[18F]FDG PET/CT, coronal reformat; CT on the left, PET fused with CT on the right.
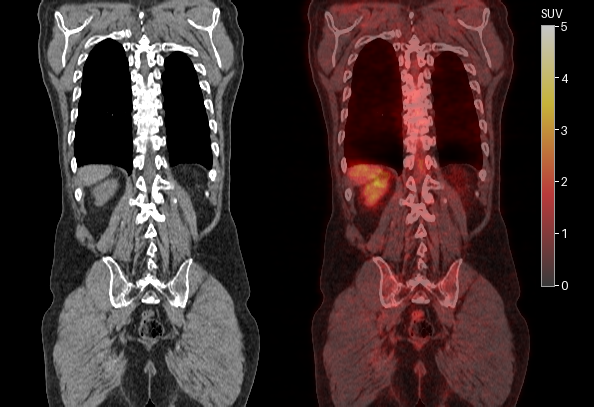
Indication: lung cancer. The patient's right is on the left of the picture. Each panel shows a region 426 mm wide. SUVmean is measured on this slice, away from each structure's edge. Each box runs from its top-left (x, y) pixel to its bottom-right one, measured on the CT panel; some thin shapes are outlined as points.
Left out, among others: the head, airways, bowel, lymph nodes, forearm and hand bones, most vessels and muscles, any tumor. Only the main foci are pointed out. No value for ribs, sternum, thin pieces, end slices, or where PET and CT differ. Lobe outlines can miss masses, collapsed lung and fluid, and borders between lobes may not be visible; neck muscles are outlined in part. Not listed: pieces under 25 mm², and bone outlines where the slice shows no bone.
The plane lies in the back part of the trunk.
Anatomy and uptake:
- Right kidney: (91, 178) to (117, 205); SUVmean 2.5
- Liver: (77, 165) to (111, 185); SUVmean 2.1
- Left lower lobe: (162, 51) to (211, 166); SUVmean 0.5
- Right lower lobe: (74, 54) to (131, 172); SUVmean 0.5
- Right upper lobe: (82, 38) to (123, 85); SUVmean 0.5
- Left deep back muscles: (158, 203) to (189, 278) and (146, 13) to (163, 42); SUVmean 0.7
- Right deep back muscles: (115, 218) to (145, 275) and (119, 13) to (141, 40); SUVmean 0.7
- Left gluteus maximus: (168, 278) to (238, 406); SUVmean 0.5
- Right gluteus maximus: (54, 289) to (119, 406); SUVmean 0.5
- Left gluteus medius: (190, 263) to (205, 288); SUVmean 0.5
- Right gluteus medius: (84, 261) to (109, 307); SUVmean 0.6
- Left ilium: (171, 259) to (192, 307); SUVmean 1.2
- Right ilium: (102, 257) to (127, 307); SUVmean 1.2
- Sacrum: outline (148, 274) (158, 279) (160, 283) (163, 281) (164, 285) (169, 281) (169, 288) (175, 294) (175, 305) (170, 303) (164, 293) (159, 290) (157, 292) (156, 287) (149, 280) (142, 287) (142, 292) (137, 293) (127, 305) (124, 305) (123, 294) (124, 298) (124, 291) (127, 287) (129, 288) (128, 283) (136, 287) (136, 281) (145, 278) and (142, 291) to (159, 303); SUVmean 1.0
- Left scapula: outline (215, 8) (218, 9) (218, 14) (216, 23) (211, 30) (211, 42) (219, 56) (220, 65) (218, 65) (207, 30) (199, 29) (190, 23) (191, 21) (198, 26) (208, 26) (212, 23) (212, 15)
- Right scapula: outline (56, 11) (58, 11) (62, 23) (68, 30) (78, 28) (86, 23) (76, 33) (72, 33) (67, 38) (63, 65) (62, 54) (65, 48) (65, 36) (57, 23); SUVmean 0.6
- Vertebrae (parts of 15 levels): (139, 13) to (142, 18) and (126, 30) to (130, 37) and (138, 36) to (148, 42) and (131, 43) to (159, 55) and (134, 54) to (139, 72) and (148, 54) to (154, 67) and (135, 73) to (154, 89) and (136, 90) to (156, 104) and (135, 105) to (157, 119) and (136, 118) to (158, 136) and (135, 137) to (159, 153) and (135, 156) to (144, 168) and (155, 156) to (159, 168) and (152, 174) to (169, 202) and (136, 176) to (144, 188) and (129, 193) to (161, 222) and (159, 193) to (163, 202) and (173, 199) to (175, 202) and (135, 214) to (139, 222) and (162, 214) to (164, 220) and (143, 223) to (156, 237) and (146, 242) to (156, 256) and (148, 259) to (157, 269); SUVmean 1.3
- Right ribs: (108, 30) to (124, 38) and (84, 36) to (102, 48) and (123, 43) to (130, 50) and (78, 54) to (86, 65) and (128, 54) to (133, 65) and (73, 71) to (80, 82) and (131, 71) to (134, 82) and (132, 84) to (136, 95) and (72, 88) to (80, 100) and (133, 99) to (136, 110) and (70, 109) to (76, 121) and (134, 114) to (136, 123) and (68, 131) to (73, 145) and (70, 158) to (75, 172) and (133, 159) to (136, 168) and (74, 189) to (80, 200)
- Left ribs: (162, 43) to (197, 55) and (156, 54) to (163, 65) and (195, 64) to (205, 74) and (154, 68) to (159, 80) and (200, 81) to (209, 93) and (155, 84) to (159, 95) and (205, 99) to (212, 113) and (156, 99) to (161, 108) and (158, 116) to (161, 125) and (209, 120) to (216, 132) and (160, 137) to (164, 145) and (212, 143) to (218, 155) and (162, 158) to (166, 166) and (209, 169) to (215, 179) and (206, 193) to (208, 196)